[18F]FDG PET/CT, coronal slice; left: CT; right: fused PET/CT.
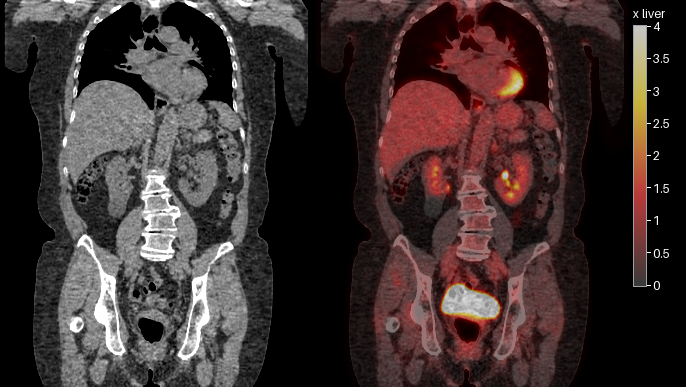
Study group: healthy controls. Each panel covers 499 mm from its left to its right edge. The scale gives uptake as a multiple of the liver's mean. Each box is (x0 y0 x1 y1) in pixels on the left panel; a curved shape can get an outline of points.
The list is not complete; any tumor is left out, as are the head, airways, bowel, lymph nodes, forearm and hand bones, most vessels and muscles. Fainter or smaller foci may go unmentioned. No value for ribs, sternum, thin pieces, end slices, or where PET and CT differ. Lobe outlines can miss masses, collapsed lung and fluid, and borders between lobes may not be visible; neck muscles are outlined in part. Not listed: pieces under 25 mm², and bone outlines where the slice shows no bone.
The plane lies in the middle of the trunk.
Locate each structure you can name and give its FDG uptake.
| Structure | Location | Uptake |
|---|---|---|
| left adrenal gland | (175 141 184 151) | - |
| right adrenal gland | (132 144 134 149) | - |
| left kidney | (179 152 217 207) | mean uptake 1.1 times the liver's |
| right kidney | (105 157 129 206) | mean uptake 1.0 times the liver's |
| liver | (65 82 146 184) and (146 116 153 129) | here 1.0 times the whole liver's mean |
| left lower lobe | (200 89 232 109) | - |
| right lower lobe | outline 102,72 131,73 139,76 142,83 153,95 153,107 149,109 137,91 133,90 129,85 118,83 117,81 94,81 81,88 77,94 79,79 93,73 | mean uptake 0.4 times the liver's |
| right middle lobe | (79 59 128 78) | mean uptake 0.2 times the liver's |
| left upper lobe | (164 3 231 96) | mean uptake 0.3 times the liver's |
| right upper lobe | (81 4 141 61) | mean uptake 0.3 times the liver's |
| spleen | (208 103 237 131) and (194 132 210 143) | mean uptake 0.7 times the liver's |
| stomach | (179 104 207 129) | mean uptake 1.0 times the liver's |
| myocardium | (183 67 206 97) | mean uptake 3.0 times the liver's |
| left atrium | (143 60 182 93) | mean uptake 0.9 times the liver's |
| left ventricle | (183 76 195 90) | - |
| aorta | (154 111 177 166) and (160 28 179 42) | mean uptake 0.8 times the liver's |
| left iliac artery | (186 270 190 275) | - |
| right iliac artery | (124 252 132 267) | - |
| left iliac vein | (168 255 190 279) | mean uptake 0.8 times the liver's |
| right iliac vein | (124 245 140 276) | - |
| inferior vena cava | outline 146,108 148,112 151,113 151,116 146,120 145,127 140,132 139,146 136,149 135,133 140,129 144,122 | - |
| pulmonary artery | (132 53 154 62) and (171 41 185 53) | mean uptake 0.8 times the liver's |
| left gluteus maximus | (218 301 245 383) | mean uptake 0.3 times the liver's |
| right gluteus maximus | (61 331 81 386) | mean uptake 0.2 times the liver's |
| left gluteus medius | (213 252 243 324) | mean uptake 0.4 times the liver's |
| right gluteus medius | (62 248 90 317) | mean uptake 0.5 times the liver's |
| left gluteus minimus | (207 279 220 319) | - |
| right gluteus minimus | (82 265 99 316) | mean uptake 0.4 times the liver's |
| left psoas | (172 195 195 256) | mean uptake 0.2 times the liver's |
| left iliopsoas | (192 251 213 276) | mean uptake 0.3 times the liver's |
| right iliopsoas | (94 208 142 275) | mean uptake 0.2 times the liver's |
| left ilium, acetabulum and ischium | outline 226,242 231,243 231,250 224,256 216,258 209,265 207,273 205,300 209,319 199,330 199,341 195,351 187,360 182,360 177,353 185,339 186,328 188,327 188,318 190,317 193,302 192,280 205,272 212,259 216,256 219,246 | mean uptake 0.5 times the liver's |
| right ilium, acetabulum and ischium | outline 82,235 89,237 99,263 105,272 114,279 114,305 118,321 118,335 125,350 121,355 115,355 108,349 106,327 96,319 94,314 94,305 99,298 101,283 94,259 82,245 77,245 77,240 | mean uptake 0.4 times the liver's |
| sacrum | (141 254 168 260) | - |
| right femur | (69 317 82 332) | mean uptake 0.2 times the liver's |
| left scapula | (236 0 252 6) | - |
| right scapula | (65 0 75 3) | - |
| vertebrae (parts of five levels) | (148 0 158 3) and (143 176 168 192) and (141 193 177 212) and (145 211 179 231) and (143 233 173 253) | mean uptake 0.7 times the liver's |
| right ribs | (110 6 119 12) and (94 18 101 22) and (83 31 88 36) and (79 44 83 49) and (76 56 79 61) and (74 70 78 77) and (73 86 76 97) and (70 111 74 122) and (63 138 65 147) and (63 169 67 175) | - |
| left ribs | (185 1 196 6) and (206 13 213 18) and (220 25 225 30) and (227 37 231 42) and (230 48 234 55) and (232 62 236 69) and (232 79 235 87) and (232 101 236 110) and (241 129 243 140) and (244 164 246 173) | - |
Increased uptake in or close to the left kidney lies at (185 172 202 188) and (191 192 196 197); brightest of these: peak above 4 times the liver's mean, the top of the scale. Increased uptake in or close to the right kidney lies at (117 166 120 171), (117 173 120 175) and (131 186 132 190); highest among them: peak uptake 2.3 times the liver's mean.
There is increased uptake at (125 283 183 319) (peak above 4 times the liver's mean, the top of the scale).